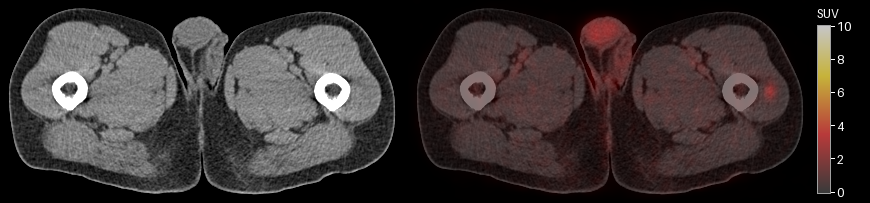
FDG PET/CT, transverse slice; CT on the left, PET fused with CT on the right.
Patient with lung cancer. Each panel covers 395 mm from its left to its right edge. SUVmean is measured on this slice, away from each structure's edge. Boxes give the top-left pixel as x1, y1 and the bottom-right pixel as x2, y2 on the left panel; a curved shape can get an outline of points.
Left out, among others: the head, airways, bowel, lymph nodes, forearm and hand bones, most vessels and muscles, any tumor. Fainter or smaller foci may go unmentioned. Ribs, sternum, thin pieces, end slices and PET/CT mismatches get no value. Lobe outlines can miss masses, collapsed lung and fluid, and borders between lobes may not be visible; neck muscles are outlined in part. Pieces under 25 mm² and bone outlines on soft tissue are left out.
Upper thighs.
Structures:
- Left gluteus maximus: x1=256 y1=121 x2=349 y2=172; SUVmean 0.5
- Right gluteus maximus: x1=47 y1=121 x2=147 y2=172; SUVmean 0.5
- Left femur: x1=314 y1=73 x2=349 y2=110; SUVmean 0.6
- Right femur: x1=52 y1=71 x2=87 y2=110; SUVmean 0.7